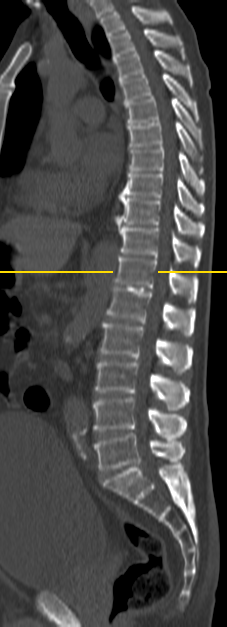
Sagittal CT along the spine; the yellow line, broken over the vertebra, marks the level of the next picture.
The slice is at T12.
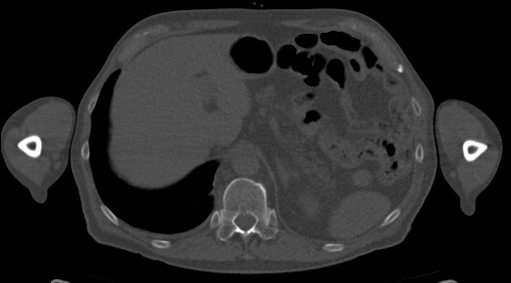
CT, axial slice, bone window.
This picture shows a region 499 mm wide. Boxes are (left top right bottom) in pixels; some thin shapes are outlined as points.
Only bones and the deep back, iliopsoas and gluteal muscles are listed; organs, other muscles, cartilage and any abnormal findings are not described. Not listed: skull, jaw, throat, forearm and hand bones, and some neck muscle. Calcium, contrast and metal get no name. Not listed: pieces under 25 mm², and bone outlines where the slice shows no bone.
| Structure | Location |
|---|---|
| T12 vertebra | (215 178 276 241) |
| left 8th rib | (411 97 420 114) |
| left 9th rib | (415 143 422 161) |
| left 10th rib | (381 208 399 225) |
| left 11th rib | (323 243 344 250) |
| left 12th rib | (271 212 275 221) |
| right 8th rib | (87 94 97 111) |
| right 9th rib | (81 140 88 157) |
| right 10th rib | (101 205 117 224) |
| right 11th rib | (151 240 168 247) |
| right 12th rib | (211 211 219 225) |
| left humerus | (462 138 486 161) |
| right humerus | (18 134 41 158) |
| left deep back muscles | (252 237 317 259) |
| right deep back muscles | (178 237 240 259) |